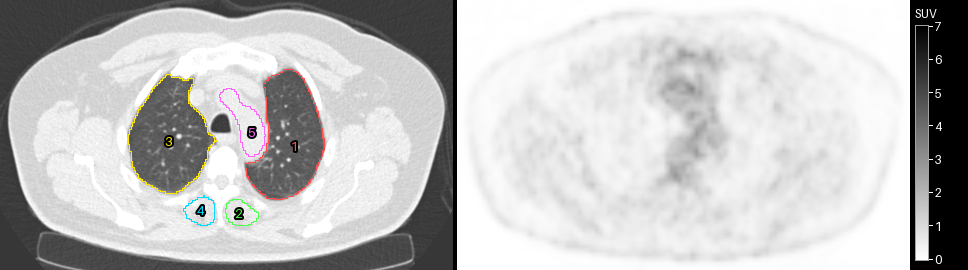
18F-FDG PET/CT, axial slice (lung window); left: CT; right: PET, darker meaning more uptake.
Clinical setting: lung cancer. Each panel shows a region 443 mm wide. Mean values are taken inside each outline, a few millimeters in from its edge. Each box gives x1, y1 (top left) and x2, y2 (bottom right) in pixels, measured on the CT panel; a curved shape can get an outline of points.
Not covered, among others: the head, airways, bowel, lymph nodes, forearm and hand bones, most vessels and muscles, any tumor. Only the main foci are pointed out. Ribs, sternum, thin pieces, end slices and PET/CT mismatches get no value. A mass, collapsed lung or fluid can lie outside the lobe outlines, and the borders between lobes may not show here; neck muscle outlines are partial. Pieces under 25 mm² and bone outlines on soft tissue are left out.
Thoracic level.
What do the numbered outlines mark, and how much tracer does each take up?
1: left upper lobe, SUVmean 0.5
2: left deep back muscles, SUVmean 0.8
3: right upper lobe, SUVmean 0.4
4: right deep back muscles, SUVmean 0.7
5: aorta, SUVmean 1.9
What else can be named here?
Left scapula: outline 369,160 372,166 357,174 355,189 334,209 329,229 305,235 309,224 323,219 333,205 352,189 356,165; SUVmean 1.0
Right scapula: outline 76,154 91,157 98,186 121,209 136,215 141,221 141,228 117,222 115,207 96,188 89,168 74,160; SUVmean 0.9
Sternum: x1=204 y1=42 x2=265 y2=68
Vertebrae (parts of two levels): x1=215 y1=146 x2=234 y2=156 and x1=208 y1=155 x2=236 y2=181 and outline 206,185 214,185 219,191 232,185 238,188 238,193 229,196 222,205 222,225 219,224 217,203 205,191; SUVmean 1.6
Right ribs: x1=172 y1=54 x2=190 y2=77 and x1=135 y1=72 x2=159 y2=105 and x1=118 y1=128 x2=127 y2=151 and x1=122 y1=166 x2=139 y2=191 and x1=168 y1=195 x2=188 y2=203
Left ribs: x1=274 y1=60 x2=276 y2=73 and x1=297 y1=65 x2=321 y2=108 and x1=325 y1=140 x2=333 y2=165 and x1=302 y1=180 x2=322 y2=202 and x1=255 y1=201 x2=263 y2=206